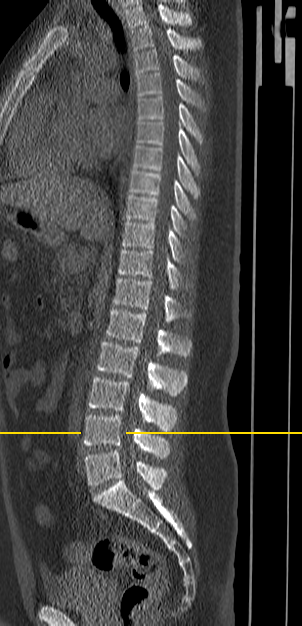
The yellow line on this side view shows where the following axial slice lies.
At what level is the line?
Level: L4.
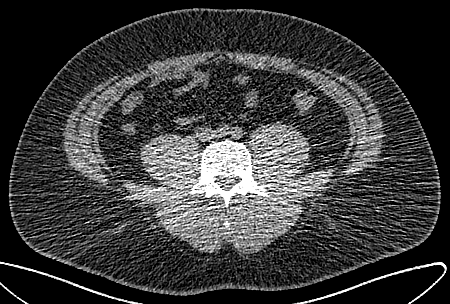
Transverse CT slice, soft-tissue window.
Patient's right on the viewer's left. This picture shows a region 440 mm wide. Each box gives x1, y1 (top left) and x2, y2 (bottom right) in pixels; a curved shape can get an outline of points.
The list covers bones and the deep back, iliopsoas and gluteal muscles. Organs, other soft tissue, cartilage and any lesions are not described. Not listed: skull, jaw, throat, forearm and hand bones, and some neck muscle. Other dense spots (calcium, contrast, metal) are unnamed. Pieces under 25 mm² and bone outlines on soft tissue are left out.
The L4 vertebra is at x1=191 y1=140 x2=267 y2=205. Left deep back muscles at x1=233 y1=195 x2=298 y2=248. Right deep back muscles at x1=160 y1=197 x2=222 y2=250. Left psoas at x1=250 y1=124 x2=304 y2=180. Right psoas: x1=143 y1=135 x2=201 y2=183.